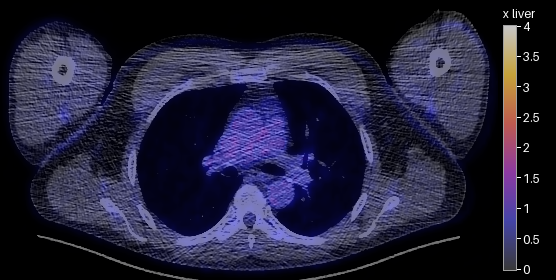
PET/CT with FDG, transverse slice; PET fused with CT.
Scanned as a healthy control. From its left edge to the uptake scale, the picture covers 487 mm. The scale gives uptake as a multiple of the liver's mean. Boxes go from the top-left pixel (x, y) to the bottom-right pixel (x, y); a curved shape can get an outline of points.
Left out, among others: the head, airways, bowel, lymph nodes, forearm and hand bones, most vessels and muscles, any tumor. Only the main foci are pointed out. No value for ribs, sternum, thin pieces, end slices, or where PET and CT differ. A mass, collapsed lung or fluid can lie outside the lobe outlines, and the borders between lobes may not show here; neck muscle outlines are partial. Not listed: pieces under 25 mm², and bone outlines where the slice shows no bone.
The slice passes through the chest.
Anatomy and uptake:
- Left lower lobe: (278, 185) to (351, 235); mean uptake 0.3 times the liver's
- Right lower lobe: (156, 178) to (239, 235); mean uptake 0.2 times the liver's
- Left upper lobe: (275, 81) to (363, 204); mean uptake 0.2 times the liver's
- Right upper lobe: (137, 86) to (244, 214); mean uptake 0.2 times the liver's
- Aorta: (232, 115) to (262, 143) and (268, 179) to (294, 207); mean uptake 0.9 times the liver's
- Pulmonary artery: outline (271, 116) (283, 119) (280, 147) (289, 163) (307, 174) (306, 183) (297, 180) (296, 173) (282, 167) (269, 152) (241, 163) (222, 164) (219, 161) (225, 154) (260, 139); mean uptake 0.9 times the liver's
- Left deep back muscles: (256, 234) to (289, 255); mean uptake 0.3 times the liver's
- Right deep back muscles: (211, 233) to (247, 255); mean uptake 0.4 times the liver's
- Left humerus: (429, 48) to (450, 76); mean uptake 0.2 times the liver's
- Right humerus: (51, 55) to (74, 84); mean uptake 0.2 times the liver's
- Left scapula: (359, 196) to (398, 236)
- Right scapula: (101, 199) to (145, 240)
- Sternum: (230, 66) to (265, 82)
- Vertebrae (parts of two levels): outline (247, 185) (260, 191) (264, 199) (261, 208) (263, 220) (278, 231) (281, 236) (278, 240) (263, 228) (254, 227) (256, 214) (250, 210) (241, 217) (246, 227) (237, 227) (229, 236) (217, 238) (236, 220) (234, 197) and (248, 234) to (253, 246)
- Right ribs: (148, 88) to (181, 121) and (128, 151) to (135, 183) and (139, 205) to (155, 227) and outline (231, 207) (234, 210) (233, 217) (210, 240) (179, 244) (179, 239) (201, 234) (212, 228)
- Left ribs: (313, 76) to (337, 96) and (361, 128) to (372, 161) and (351, 193) to (366, 220) and outline (267, 208) (293, 233) (326, 240) (318, 244) (285, 240) (265, 216)